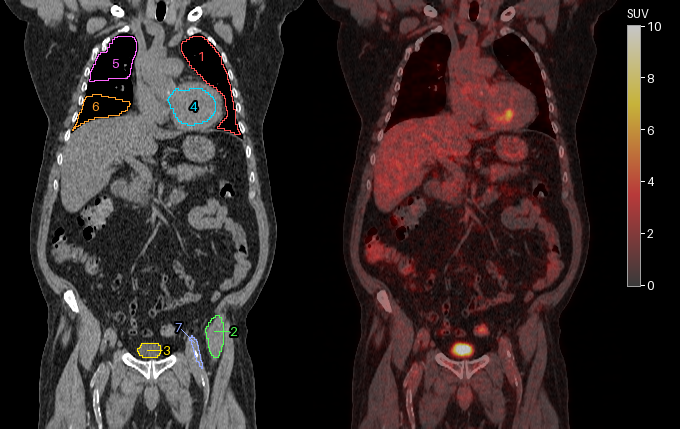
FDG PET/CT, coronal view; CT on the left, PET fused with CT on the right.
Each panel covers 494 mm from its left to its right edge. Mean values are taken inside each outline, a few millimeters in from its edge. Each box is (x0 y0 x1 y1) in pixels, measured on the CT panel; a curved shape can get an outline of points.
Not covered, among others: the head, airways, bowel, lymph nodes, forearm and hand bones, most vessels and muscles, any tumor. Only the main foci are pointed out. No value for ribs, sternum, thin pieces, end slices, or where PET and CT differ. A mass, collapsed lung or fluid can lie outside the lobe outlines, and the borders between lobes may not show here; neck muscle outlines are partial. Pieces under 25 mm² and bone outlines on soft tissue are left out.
The plane lies in the middle of the trunk.
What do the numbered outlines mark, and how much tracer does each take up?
1: upper lobe of the left lung, mean SUV 0.6, well below the liver
2: left iliopsoas muscle, mean SUV 1.0
3: bladder, peak above the display maximum of SUV 10
4: left ventricle, mean SUV 2.3, similar to the liver
5: upper lobe of the right lung, mean SUV 0.6, well below the liver
6: lower lobe of the right lung, mean SUV 0.5, well below the liver
7: left external iliac or femoral artery
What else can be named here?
Liver: (60 114 178 213); mean SUV 2.3
Middle lobe of the right lung: (86 79 131 102); mean SUV 0.8, well below the liver
Pancreas: (126 174 150 203) and (176 163 207 181); mean SUV 1.9, below the liver
Stomach with its contents: (182 137 214 162); mean SUV 2.1, similar to the liver
Left lobe of the thyroid: (164 0 175 23); mean SUV 1.3, below the liver
Right lobe of the thyroid: (146 0 155 20); mean SUV 1.4, below the liver
Heart muscle: outline 183,81 204,82 218,92 221,97 221,110 223,111 214,125 201,130 182,130 170,121 170,109 172,109 177,121 187,126 207,122 216,111 216,101 208,91 202,87 179,89 177,86; mean SUV 1.4, below the liver
Right atrium: (135 86 167 121); mean SUV 1.8, below the liver
Aorta: (142 47 174 96); mean SUV 1.8, below the liver
Right external iliac or femoral artery: (104 328 111 338)
Left external iliac or femoral vein: (185 339 196 368); mean SUV 1.3, below the liver
Right external iliac or femoral vein: (109 332 116 347)
IVC: (139 114 155 126)
Portal or splenic vein: (124 155 151 179) and (166 167 175 173); mean SUV 1.5, below the liver
Pulmonary artery: (162 58 181 76); mean SUV 1.5, below the liver
Right iliopsoas muscle: (79 305 101 368); mean SUV 1.0
Left pubis: (152 354 175 377); mean SUV 1.5
Right pubis: (122 352 149 377); mean SUV 1.7
Right iliac bone: (64 288 78 312); mean SUV 1.3
Left clavicle: (188 7 201 20); mean SUV 1.3
Right clavicle: (111 6 122 16); mean SUV 0.8
Right ribs: (118 26 127 31) and (102 37 108 50) and (92 49 95 59) and (84 67 88 76) and (81 82 86 91) and (79 97 82 104) and (72 112 77 121) and (65 129 69 140) and (58 154 61 164) and (53 180 56 188)
Left ribs: (187 28 200 35) and (208 37 215 46) and (222 52 225 63) and (228 69 232 80) and (232 88 237 96) and (236 103 239 111) and (238 122 243 132) and (246 146 249 156) and (250 172 253 181)
There is also increased uptake at (165 328 171 331) (SUV up to 4.5 here), outside the named organs.